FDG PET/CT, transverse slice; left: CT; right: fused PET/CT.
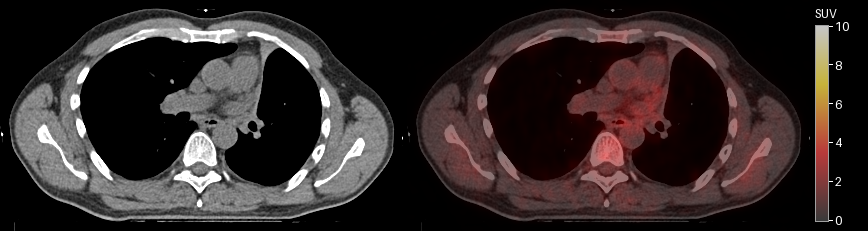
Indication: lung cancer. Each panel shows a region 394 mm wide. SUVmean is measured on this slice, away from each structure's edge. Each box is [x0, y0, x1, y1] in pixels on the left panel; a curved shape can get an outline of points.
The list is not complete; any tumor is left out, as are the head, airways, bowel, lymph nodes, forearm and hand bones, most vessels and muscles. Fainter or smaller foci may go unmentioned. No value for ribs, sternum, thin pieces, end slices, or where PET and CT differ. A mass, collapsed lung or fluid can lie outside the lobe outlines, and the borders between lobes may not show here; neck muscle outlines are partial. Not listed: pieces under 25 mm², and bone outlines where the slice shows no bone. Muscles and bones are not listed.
Thoracic level.
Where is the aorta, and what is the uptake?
At [200, 59, 229, 89] and [213, 124, 238, 148]; SUVmean about 1.4.
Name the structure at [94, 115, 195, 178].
Right lower lobe, SUVmean about 0.5.
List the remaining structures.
Left upper lobe: [257, 49, 321, 149]; SUVmean about 0.3
Left lower lobe: [225, 126, 310, 185]; SUVmean about 0.4
Pulmonary artery: [230, 56, 258, 92] and [171, 93, 215, 111]; SUVmean about 1.2
Right upper lobe: [80, 38, 235, 143]; SUVmean about 0.3